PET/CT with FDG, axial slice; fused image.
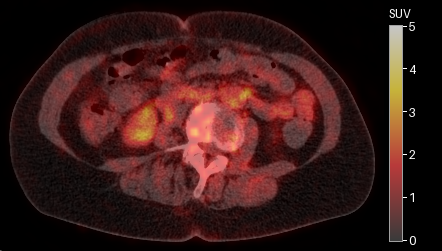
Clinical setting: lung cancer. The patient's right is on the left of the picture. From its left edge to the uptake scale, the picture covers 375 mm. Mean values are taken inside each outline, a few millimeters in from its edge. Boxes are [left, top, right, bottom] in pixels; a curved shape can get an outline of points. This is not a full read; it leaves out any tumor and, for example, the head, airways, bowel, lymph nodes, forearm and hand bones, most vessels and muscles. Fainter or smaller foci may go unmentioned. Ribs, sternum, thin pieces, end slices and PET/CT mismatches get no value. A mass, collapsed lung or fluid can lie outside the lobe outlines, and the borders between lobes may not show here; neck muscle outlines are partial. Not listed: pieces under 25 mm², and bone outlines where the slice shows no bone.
Abdominal level.
Right kidney, [123, 112, 156, 145], SUVmean about 2.5. Aorta, [221, 86, 245, 106], SUVmean about 2.1. The left deep back muscles are at [208, 172, 271, 207], SUVmean about 0.9. Right deep back muscles [123, 160, 193, 203]: SUVmean about 0.6. Left psoas [240, 123, 256, 160]: SUVmean about 0.9. Right psoas [154, 104, 185, 145]: SUVmean about 1.4. Vertebrae (parts of two levels), [166, 103, 219, 160] and [218, 127, 242, 150] and outline 196,155 201,157 204,169 215,160 220,163 219,170 206,176 197,197 194,196 194,191 201,175 191,163 and [217, 155, 227, 170], SUVmean about 1.9.